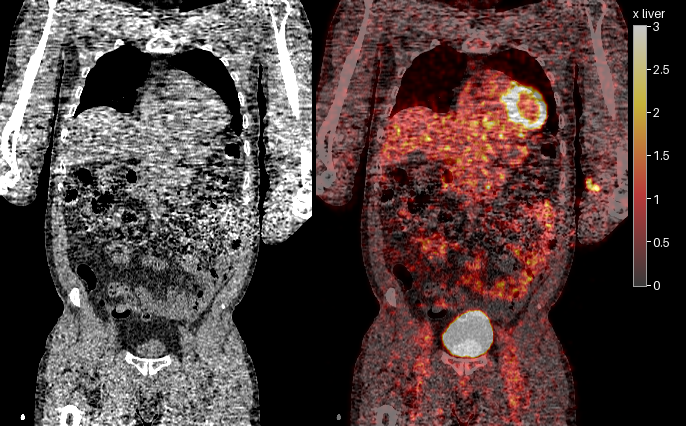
18F-FDG PET/CT, coronal reformat; left: CT; right: fused PET/CT.
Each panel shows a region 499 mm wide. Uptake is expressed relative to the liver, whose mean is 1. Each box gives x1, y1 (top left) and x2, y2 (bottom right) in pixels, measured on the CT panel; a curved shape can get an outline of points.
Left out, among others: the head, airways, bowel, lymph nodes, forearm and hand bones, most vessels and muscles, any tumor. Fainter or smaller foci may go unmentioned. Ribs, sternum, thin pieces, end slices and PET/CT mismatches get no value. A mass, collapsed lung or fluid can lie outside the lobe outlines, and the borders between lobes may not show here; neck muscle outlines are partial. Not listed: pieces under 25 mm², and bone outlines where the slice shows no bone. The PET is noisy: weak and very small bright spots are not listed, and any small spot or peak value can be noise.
The plane lies in the middle of the trunk.
The urinary bladder is at x1=135 y1=338 x2=164 y2=356, peak above 3 times the liver's mean, the top of the scale. Liver, x1=67 y1=108 x2=195 y2=173, mean uptake on this slice 1.0 times the whole liver's mean. Right middle lobe, x1=75 y1=78 x2=140 y2=116, mean uptake 0.3 times the liver's. The left upper lobe is at outline 196,51 210,54 221,63 225,72 228,73 237,95 238,113 242,119 242,129 239,135 236,135 230,126 233,116 220,95 203,82 196,80 195,77 192,77 187,72 175,68 170,63 170,60 174,57 195,53, mean uptake 0.3 times the liver's. Right upper lobe x1=88 y1=47 x2=150 y2=85: mean uptake 0.2 times the liver's. Pancreas x1=133 y1=170 x2=193 y2=201: mean uptake 0.9 times the liver's. The stomach is at x1=185 y1=146 x2=207 y2=166, mean uptake 0.7 times the liver's. The myocardium is at x1=182 y1=85 x2=227 y2=134, mean uptake 1.7 times the liver's. Right atrium x1=139 y1=85 x2=160 y2=122: mean uptake 1.0 times the liver's. The left ventricle is at x1=193 y1=92 x2=221 y2=128, mean uptake 2.2 times the liver's. Right ventricle x1=155 y1=76 x2=198 y2=134: mean uptake 1.2 times the liver's. Left external iliac or femoral artery at x1=178 y1=326 x2=193 y2=343. Right iliac or femoral artery: x1=108 y1=321 x2=115 y2=333. Left external iliac or femoral vein, x1=179 y1=337 x2=195 y2=371, mean uptake 0.7 times the liver's. Right external iliac or femoral vein, x1=106 y1=329 x2=117 y2=359, mean uptake 1.1 times the liver's. Portal and splenic vein at x1=132 y1=154 x2=140 y2=157. Pulmonary artery: x1=168 y1=69 x2=187 y2=77. Left iliopsoas x1=193 y1=309 x2=219 y2=372: mean uptake 0.3 times the liver's. Right iliopsoas, x1=80 y1=306 x2=107 y2=374, mean uptake 0.4 times the liver's. Left pubic bone, x1=149 y1=354 x2=170 y2=375, mean uptake 0.6 times the liver's. Left ilium at x1=221 y1=303 x2=224 y2=308. Right pubic bone, x1=124 y1=353 x2=146 y2=375, mean uptake 0.7 times the liver's. The right ilium is at x1=69 y1=287 x2=79 y2=306, mean uptake 0.2 times the liver's. Right femur, x1=60 y1=404 x2=79 y2=425, mean uptake 0.1 times the liver's. The left humerus is at outline 268,0 286,0 288,3 289,11 284,22 285,47 295,78 299,126 304,144 311,151 311,200 308,201 300,201 296,197 296,193 302,186 299,129 283,80, mean uptake 0.2 times the liver's. Right humerus, outline 48,0 56,0 51,12 50,27 23,110 15,142 14,154 18,179 14,185 7,186 4,181 4,174 10,167 2,156 1,136 18,100 27,64 35,52 43,33 48,17, mean uptake 0.3 times the liver's. Sternum: x1=146 y1=28 x2=175 y2=52. Right ribs at x1=115 y1=40 x2=121 y2=47 and x1=94 y1=51 x2=101 y2=58 and x1=82 y1=67 x2=88 y2=77 and x1=76 y1=86 x2=81 y2=97 and x1=69 y1=104 x2=75 y2=115 and x1=61 y1=129 x2=67 y2=138 and x1=60 y1=161 x2=64 y2=172 and x1=58 y1=183 x2=62 y2=189. Left ribs at x1=202 y1=45 x2=211 y2=50 and x1=221 y1=57 x2=228 y2=65 and x1=230 y1=72 x2=237 y2=81 and x1=238 y1=92 x2=243 y2=104 and x1=243 y1=114 x2=246 y2=126 and x1=244 y1=141 x2=248 y2=154 and x1=244 y1=173 x2=248 y2=186 and x1=246 y1=196 x2=248 y2=201.
Increased uptake in or close to the urinary bladder lies at x1=126 y1=310 x2=176 y2=356; peak above 3 times the liver's mean, the top of the scale. The bladder's area of uptake on PET is larger than its outline on the CT.
A focus of increased uptake lies in or next to an arm or hand, at x1=271 y1=180 x2=282 y2=189; peak uptake 2.7 times the liver's mean.